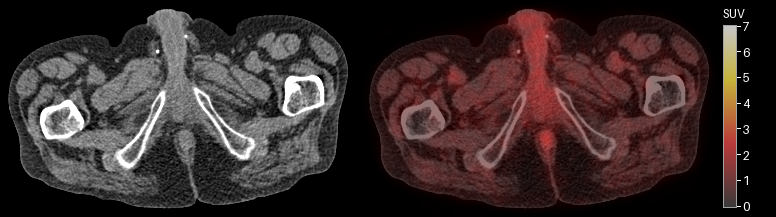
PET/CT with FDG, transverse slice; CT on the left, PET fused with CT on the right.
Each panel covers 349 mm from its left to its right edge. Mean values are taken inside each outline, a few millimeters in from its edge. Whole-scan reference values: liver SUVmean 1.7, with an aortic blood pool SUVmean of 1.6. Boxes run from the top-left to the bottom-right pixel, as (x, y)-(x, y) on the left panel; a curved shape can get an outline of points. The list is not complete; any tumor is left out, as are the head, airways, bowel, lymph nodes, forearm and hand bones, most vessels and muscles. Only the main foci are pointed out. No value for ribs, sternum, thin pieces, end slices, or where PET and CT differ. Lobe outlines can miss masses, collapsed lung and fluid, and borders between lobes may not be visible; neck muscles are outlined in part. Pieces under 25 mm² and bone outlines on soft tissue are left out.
The slice passes through the pelvis.
Left gluteus maximus, (234, 124)-(316, 185), SUVmean 0.7. The right gluteus maximus is at (44, 152)-(156, 194), SUVmean 0.7. Left iliopsoas: (274, 75)-(282, 84). Right iliopsoas at (72, 93)-(80, 101). Left inferior pubic (ischiopubic) ramus and ischium, outline (192, 87) (208, 96) (214, 111) (231, 129) (253, 139) (254, 148) (247, 158) (237, 157) (229, 151) (195, 98), SUVmean 0.7. The right inferior pubic (ischiopubic) ramus and ischium are at outline (163, 90) (162, 108) (148, 133) (145, 148) (133, 166) (123, 168) (115, 153) (140, 132) (155, 98), SUVmean 0.7. Left femur (283, 75)-(324, 115): SUVmean 0.5. The right femur is at (40, 100)-(84, 139), SUVmean 0.5.